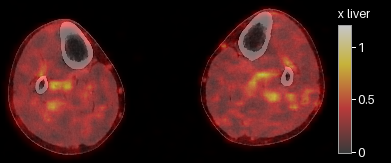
18F-FDG PET/CT, axial view; PET fused with CT.
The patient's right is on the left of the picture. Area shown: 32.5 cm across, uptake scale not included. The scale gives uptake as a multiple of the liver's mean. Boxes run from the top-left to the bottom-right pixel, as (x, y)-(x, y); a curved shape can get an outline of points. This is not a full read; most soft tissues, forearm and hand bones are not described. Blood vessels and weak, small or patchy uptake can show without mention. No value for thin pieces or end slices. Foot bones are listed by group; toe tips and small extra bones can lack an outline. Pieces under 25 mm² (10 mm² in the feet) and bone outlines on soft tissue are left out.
Lower legs.
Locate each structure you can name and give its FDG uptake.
| Structure | Location | Uptake |
|---|---|---|
| left fibula | (281, 66)-(293, 85) | - |
| right fibula | (35, 76)-(48, 93) | - |
| left tibia | (239, 11)-(273, 61) | mean uptake 0.1 times the liver's |
| right tibia | (59, 20)-(92, 68) | mean uptake 0.1 times the liver's |